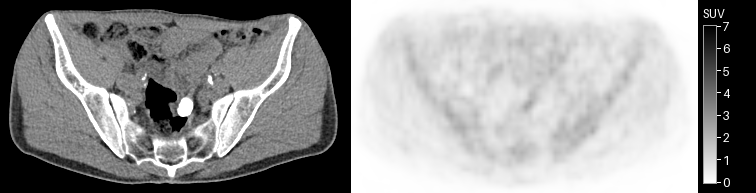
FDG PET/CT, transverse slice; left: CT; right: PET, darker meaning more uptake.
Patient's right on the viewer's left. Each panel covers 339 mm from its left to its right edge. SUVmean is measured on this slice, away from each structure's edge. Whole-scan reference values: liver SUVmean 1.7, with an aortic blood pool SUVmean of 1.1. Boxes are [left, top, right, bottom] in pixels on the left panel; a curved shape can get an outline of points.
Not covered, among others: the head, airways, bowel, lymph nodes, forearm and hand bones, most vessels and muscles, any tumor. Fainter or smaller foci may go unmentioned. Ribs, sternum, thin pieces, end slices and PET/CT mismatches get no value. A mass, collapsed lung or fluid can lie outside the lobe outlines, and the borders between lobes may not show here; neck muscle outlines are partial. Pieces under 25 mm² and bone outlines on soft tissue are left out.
Pelvic level.
The left iliac artery is at [212, 65, 220, 75]. Right iliac artery at [123, 70, 132, 76]. Left iliac vein at [213, 77, 228, 92]. Right iliac vein at [116, 74, 134, 89]. Left deep back muscles: [190, 167, 197, 170]. Right deep back muscles at [141, 163, 162, 173]. Left gluteus maximus outline 309,117 317,120 319,129 305,144 258,156 231,169 216,167 252,137 283,130: SUVmean 0.6. The right gluteus maximus is at outline 29,114 108,148 131,168 131,172 113,172 42,146 30,136 27,127, SUVmean 0.6. The left gluteus medius is at outline 312,43 317,46 323,60 319,102 314,109 250,132 256,117 301,78, SUVmean 0.8. The right gluteus medius is at outline 27,42 34,42 41,78 61,99 83,113 91,123 91,129 76,129 63,122 41,118 27,109 18,82 19,54, SUVmean 0.7. The left gluteus minimus is at outline 300,31 308,40 302,70 282,95 269,99 289,75 292,46, SUVmean 0.8. Right gluteus minimus outline 41,30 45,30 48,36 54,70 77,102 61,95 42,73 38,58: SUVmean 0.9. Left iliopsoas [219, 25, 288, 89]: SUVmean 0.8. Right iliopsoas, [62, 28, 122, 85], SUVmean 1.0. Left ilium outline 290,17 299,20 300,27 292,40 285,81 257,106 234,146 219,155 219,128 232,104 230,97 236,91 254,88 272,72 289,32: SUVmean 1.6. The right ilium is at outline 47,14 54,19 75,69 108,93 120,130 117,149 113,150 101,138 81,100 56,72 55,43 47,27, SUVmean 1.6. Sacrum outline 116,96 125,103 129,121 142,130 134,136 135,144 144,153 153,152 155,139 166,142 183,139 186,150 194,153 204,142 202,136 195,135 196,128 212,118 213,103 228,97 229,104 218,125 215,152 203,161 190,161 176,167 174,175 169,175 165,167 149,159 138,164 126,153 123,131 113,107 112,97: SUVmean 1.5.